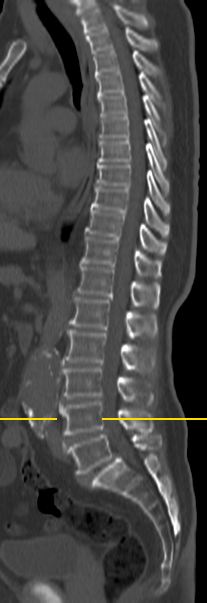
Sagittal CT along the spine; the yellow line, broken over the vertebra, marks the level of the next picture.
Level: L4.
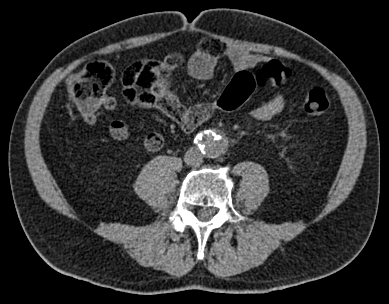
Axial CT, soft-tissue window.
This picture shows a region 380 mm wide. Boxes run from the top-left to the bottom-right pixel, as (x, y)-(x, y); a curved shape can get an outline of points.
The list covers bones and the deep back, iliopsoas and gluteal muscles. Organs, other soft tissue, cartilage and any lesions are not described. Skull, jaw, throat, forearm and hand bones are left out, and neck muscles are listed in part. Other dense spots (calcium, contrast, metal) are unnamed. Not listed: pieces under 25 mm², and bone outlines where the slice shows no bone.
The L4 vertebra is at (170, 168)-(243, 258). Part of L5 at (174, 218)-(179, 227). The left deep back muscles are at (209, 225)-(273, 274). The right deep back muscles are at (129, 225)-(194, 272). The left psoas is at (237, 162)-(266, 210). Right psoas: (138, 156)-(179, 207).